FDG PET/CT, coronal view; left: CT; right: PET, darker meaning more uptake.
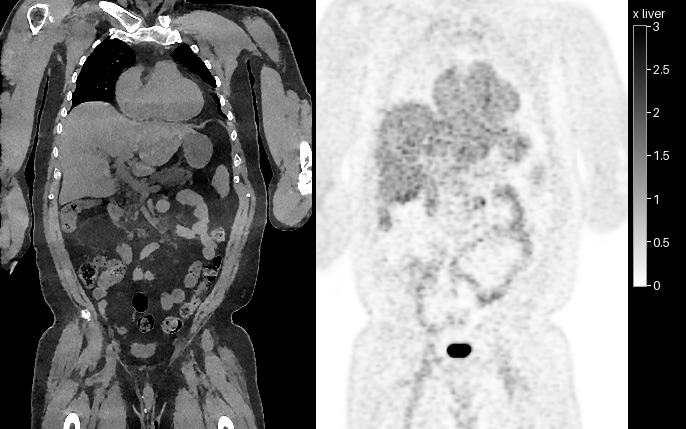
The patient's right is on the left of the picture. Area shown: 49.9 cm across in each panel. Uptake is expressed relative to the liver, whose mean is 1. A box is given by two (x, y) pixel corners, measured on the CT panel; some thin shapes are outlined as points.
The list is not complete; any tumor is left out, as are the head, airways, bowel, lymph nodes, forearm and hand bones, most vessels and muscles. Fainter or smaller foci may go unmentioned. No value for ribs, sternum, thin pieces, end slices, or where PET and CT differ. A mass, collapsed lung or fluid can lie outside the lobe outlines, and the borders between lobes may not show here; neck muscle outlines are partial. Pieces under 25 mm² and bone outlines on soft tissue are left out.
The plane lies in the middle of the trunk.
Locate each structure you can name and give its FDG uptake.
Bladder, (131, 343)-(153, 357), peak above the display maximum of 3 x liver. Liver, (58, 100)-(192, 203) and (133, 169)-(137, 173), mean uptake on this slice 1.0 times the whole liver's mean. Middle lobe of the right lung, (72, 71)-(120, 104), about 0.2 x liver. The upper lobe of the left lung is at outline (182, 44) (189, 45) (193, 52) (199, 56) (213, 76) (215, 85) (205, 82) (200, 75) (185, 67) (171, 55) (174, 49) and (214, 94)-(225, 115), about 0.3 x liver. Upper lobe of the right lung, (79, 38)-(134, 74), about 0.3 x liver. Pancreas (147, 165)-(192, 184) and (131, 209)-(137, 219) and (133, 190)-(139, 198): about 0.5 x liver. The spleen is at (212, 164)-(228, 197), about 0.6 x liver. Stomach with its contents, (183, 130)-(211, 167), about 0.9 x liver. Heart muscle (163, 78)-(203, 119): about 1.0 x liver. Right atrium, (115, 68)-(142, 118), about 0.8 x liver. The left ventricle is at (174, 85)-(199, 114), about 0.9 x liver. The right ventricle is at (140, 63)-(181, 120), about 0.9 x liver. The right external iliac or femoral artery is at (105, 344)-(111, 362). The right femoral vein is at (105, 356)-(114, 374), about 0.8 x liver. Portal or splenic vein, outline (119, 160) (122, 161) (122, 167) (126, 172) (140, 183) (147, 186) (160, 184) (160, 188) (149, 190) (146, 193) (133, 188) (119, 174) (117, 165), about 0.6 x liver. Right iliopsoas muscle, (87, 324)-(101, 368), about 0.3 x liver. Right iliac bone at (80, 308)-(89, 319). Left clavicle: (159, 15)-(171, 27). Right clavicle (98, 0)-(140, 32): about 0.4 x liver. Left femur (218, 414)-(234, 428): about 0.1 x liver. Right femur (63, 411)-(78, 428): about 0.2 x liver. Left humerus (299, 139)-(311, 183): about 0.1 x liver. The right humerus is at (27, 3)-(51, 35), about 0.2 x liver. Sternum at (133, 24)-(165, 44). Right ribs at (110, 29)-(128, 40) and (93, 40)-(99, 47) and (80, 56)-(85, 65) and (72, 73)-(76, 82) and (68, 91)-(71, 99) and (62, 108)-(65, 115) and (57, 124)-(61, 133) and (53, 148)-(56, 155) and (54, 169)-(60, 178) and (49, 194)-(52, 198). The left ribs are at (166, 30)-(180, 44) and (190, 45)-(196, 52) and (204, 60)-(210, 69) and (214, 76)-(219, 85) and (219, 96)-(223, 105) and (228, 111)-(231, 119) and (232, 130)-(235, 140) and (235, 155)-(239, 165) and (233, 176)-(238, 182).